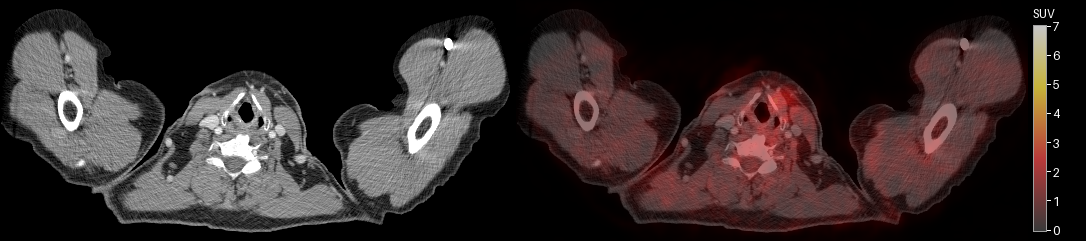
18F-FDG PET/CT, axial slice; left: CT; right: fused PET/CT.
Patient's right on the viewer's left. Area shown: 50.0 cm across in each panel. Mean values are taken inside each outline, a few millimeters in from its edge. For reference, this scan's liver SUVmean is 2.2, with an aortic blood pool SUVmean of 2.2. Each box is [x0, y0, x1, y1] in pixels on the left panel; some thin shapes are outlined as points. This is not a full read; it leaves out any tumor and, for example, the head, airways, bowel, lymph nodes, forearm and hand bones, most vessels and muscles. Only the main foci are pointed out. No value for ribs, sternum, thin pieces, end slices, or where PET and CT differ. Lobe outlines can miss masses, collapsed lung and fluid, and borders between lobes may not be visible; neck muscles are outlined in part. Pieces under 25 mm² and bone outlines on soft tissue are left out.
Lower neck.
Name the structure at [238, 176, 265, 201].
Left deep back muscles (part), SUVmean 1.0.
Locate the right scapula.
At [77, 161, 83, 166].
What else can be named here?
Right deep back muscles (part): [194, 172, 223, 198]; SUVmean 0.9
Right humerus: [58, 90, 81, 131]; SUVmean 0.7
Cervical vertebrae (parts of two levels): outline 238,135 248,136 251,147 257,145 252,155 267,156 257,159 259,168 256,171 243,172 244,167 254,161 245,155 223,154 219,146 209,149 214,141 227,142 and [208, 158, 223, 166]; SUVmean 1.7
Left humerus: [407, 113, 438, 154]; SUVmean 1.1